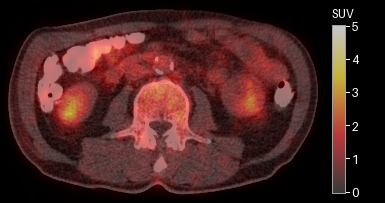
FDG PET/CT, axial slice; fused image.
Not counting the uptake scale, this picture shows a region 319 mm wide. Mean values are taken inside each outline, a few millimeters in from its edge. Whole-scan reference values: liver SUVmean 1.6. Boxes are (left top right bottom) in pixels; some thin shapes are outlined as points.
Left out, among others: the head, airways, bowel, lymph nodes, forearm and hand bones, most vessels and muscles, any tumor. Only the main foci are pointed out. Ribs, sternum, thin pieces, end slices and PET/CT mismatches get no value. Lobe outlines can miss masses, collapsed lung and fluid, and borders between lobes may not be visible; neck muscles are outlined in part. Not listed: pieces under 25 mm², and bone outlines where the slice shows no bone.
The slice passes through the abdomen.
| Structure | Location | Uptake |
|---|---|---|
| left kidney | (221 84 263 116) | SUVmean 1.7, similar to the liver |
| right kidney | (58 83 97 122) | SUVmean 2.1, above the liver |
| aorta | (154 55 173 72) | SUVmean 1.5, similar to the liver |
| inferior vena cava | (126 64 148 79) | SUVmean 1.5, similar to the liver |
| left deep back muscles | (169 144 233 182) | SUVmean 0.6 |
| right deep back muscles | (84 141 153 180) | SUVmean 0.5 |
| left psoas | (192 89 214 131) | SUVmean 0.6 |
| right psoas | (106 89 128 128) | SUVmean 0.5 |
| vertebrae (parts of two levels) | (110 80 209 149) and (144 135 154 148) and (166 137 176 148) and (154 158 165 169) | SUVmean 1.9 |